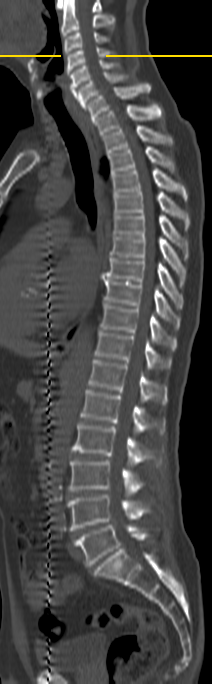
The yellow line on this side view shows where the following axial slice lies.
The line runs through the body of C4.
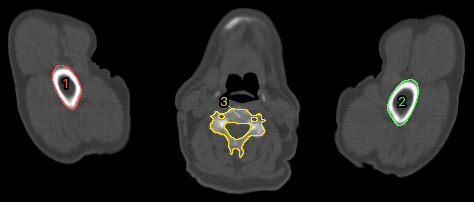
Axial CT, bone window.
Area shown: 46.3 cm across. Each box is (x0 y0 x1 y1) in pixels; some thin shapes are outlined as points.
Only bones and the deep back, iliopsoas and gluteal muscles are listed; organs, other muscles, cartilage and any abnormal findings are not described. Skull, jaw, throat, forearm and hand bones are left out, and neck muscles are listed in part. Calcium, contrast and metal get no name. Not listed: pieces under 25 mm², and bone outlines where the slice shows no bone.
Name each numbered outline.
1: right humerus
2: left humerus
3: C4